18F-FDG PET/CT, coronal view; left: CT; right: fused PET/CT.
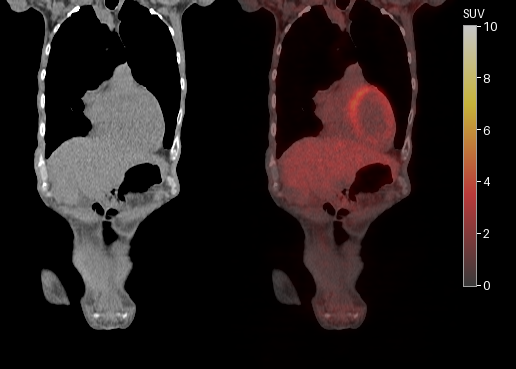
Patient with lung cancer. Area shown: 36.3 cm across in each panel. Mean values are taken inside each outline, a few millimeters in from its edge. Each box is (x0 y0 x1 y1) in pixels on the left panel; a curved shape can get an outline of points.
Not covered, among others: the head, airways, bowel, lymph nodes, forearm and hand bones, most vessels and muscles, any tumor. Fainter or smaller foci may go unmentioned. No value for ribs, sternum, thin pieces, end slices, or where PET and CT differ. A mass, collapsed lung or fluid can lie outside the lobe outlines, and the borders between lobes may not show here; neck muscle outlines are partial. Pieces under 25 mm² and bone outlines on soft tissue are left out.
The plane lies in the front part of the trunk.
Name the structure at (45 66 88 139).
Right middle lobe, SUVmean 0.3, well below the liver.
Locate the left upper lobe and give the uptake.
At (140 15 180 147) and (135 77 142 83) and (128 43 135 46); SUVmean 0.2, well below the liver.
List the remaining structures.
Gallbladder: (76 193 89 207)
Pulmonary artery: (115 64 131 74); SUVmean 1.2, below the liver
Stomach: (117 163 161 192); SUVmean 0.8, well below the liver
Myocardium: outline 135,86 144,86 156,97 164,122 164,132 161,138 155,105 151,97 144,91 137,93 133,99 135,119 141,139 137,138 125,108 126,96; SUVmean 2.4, similar to the liver
Right upper lobe: (49 6 98 70); SUVmean 0.3, well below the liver
Right ventricle: (90 71 138 139); SUVmean 1.8, similar to the liver
Left ventricle: (134 92 159 143); SUVmean 1.7, below the liver
Liver: (49 137 161 203); SUVmean 2.1
Right atrium: (82 86 97 104); SUVmean 1.4, below the liver
Right lower lobe: (46 135 64 154)
Left ribs: (150 9 161 20) and (168 28 173 35) and (176 52 178 63) and (181 79 183 89) and (177 111 180 123) and (171 139 178 153)
Right ribs: (68 7 78 16) and (54 24 58 33) and (46 45 49 55) and (41 69 44 80) and (40 96 44 108) and (40 124 44 136) and (38 159 43 164)